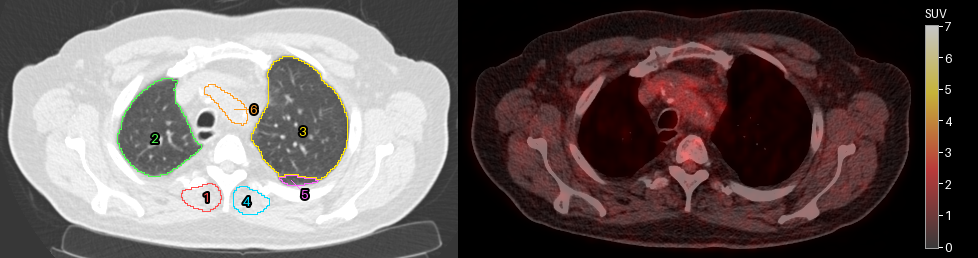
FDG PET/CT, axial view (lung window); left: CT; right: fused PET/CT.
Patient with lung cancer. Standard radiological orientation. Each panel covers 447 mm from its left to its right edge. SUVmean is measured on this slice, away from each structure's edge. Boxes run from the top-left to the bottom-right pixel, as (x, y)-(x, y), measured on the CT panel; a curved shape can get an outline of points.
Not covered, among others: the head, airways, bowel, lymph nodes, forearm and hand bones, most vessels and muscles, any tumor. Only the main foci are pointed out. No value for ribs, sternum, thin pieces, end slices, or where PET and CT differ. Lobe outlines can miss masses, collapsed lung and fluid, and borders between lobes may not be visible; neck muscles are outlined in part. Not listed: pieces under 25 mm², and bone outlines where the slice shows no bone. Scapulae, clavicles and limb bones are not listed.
The slice passes through the chest.
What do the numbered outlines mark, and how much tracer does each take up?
1: right paraspinal muscles, mean SUV 0.7
2: upper lobe of the right lung, mean SUV 0.5
3: upper lobe of the left lung, mean SUV 0.4
4: left paraspinal muscles, mean SUV 0.6
5: lower lobe of the left lung
6: aorta, mean SUV 2.0
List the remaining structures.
Sternum: (200, 42)-(257, 62)
Vertebrae (parts of two levels): (214, 135)-(244, 164) and outline (211, 168) (216, 168) (225, 175) (237, 171) (245, 174) (244, 179) (239, 180) (228, 192) (225, 210) (225, 195) (217, 181) (209, 176) (208, 169) and (188, 178)-(204, 187) and (252, 183)-(262, 191); mean SUV 1.3
Right ribs: (167, 60)-(186, 75) and outline (139, 76) (140, 83) (129, 102) (120, 115) (113, 117) (114, 104) (119, 96) and (108, 144)-(143, 183) and (179, 175)-(191, 186)
Left ribs: (287, 47)-(324, 74) and (348, 112)-(360, 152) and (266, 182)-(330, 200)